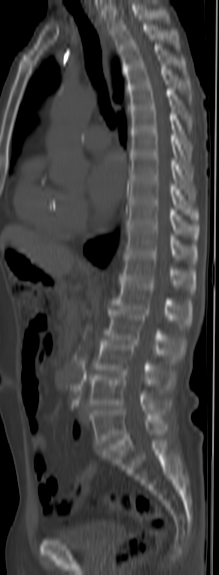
CT, side view through the middle of the spine, bone window.
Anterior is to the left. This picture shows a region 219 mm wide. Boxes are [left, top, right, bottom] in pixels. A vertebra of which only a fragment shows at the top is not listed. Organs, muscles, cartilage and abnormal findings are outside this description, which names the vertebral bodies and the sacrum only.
Vertebral levels from the top down:
C7: [96, 0, 113, 9] (only partly shown)
T1: [105, 10, 122, 30]
T2: [114, 30, 131, 46]
T3: [121, 49, 141, 69]
T4: [126, 70, 148, 89]
T5: [130, 85, 154, 109]
T6: [131, 110, 156, 129]
T7: [131, 130, 157, 154]
T8: [130, 160, 157, 179]
T9: [126, 183, 157, 199]
T10: [128, 205, 157, 224]
T11: [127, 230, 156, 254]
T12: [123, 260, 155, 279]
L1: [118, 284, 152, 309]
L2: [109, 310, 143, 339]
L3: [95, 343, 133, 369]
L4: [90, 375, 124, 404]
L5: [93, 410, 125, 441]
Sacrum and coccyx: [102, 435, 190, 559]